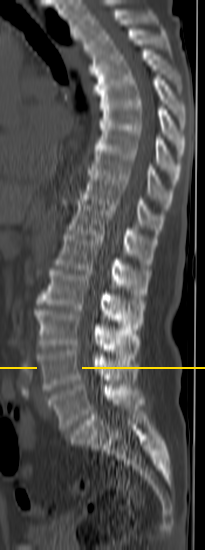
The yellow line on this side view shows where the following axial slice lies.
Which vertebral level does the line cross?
The line crosses the L4 vertebral body.
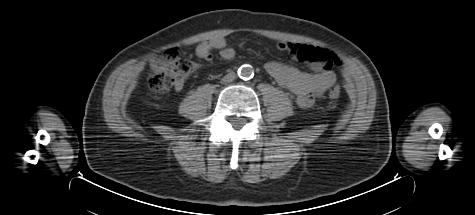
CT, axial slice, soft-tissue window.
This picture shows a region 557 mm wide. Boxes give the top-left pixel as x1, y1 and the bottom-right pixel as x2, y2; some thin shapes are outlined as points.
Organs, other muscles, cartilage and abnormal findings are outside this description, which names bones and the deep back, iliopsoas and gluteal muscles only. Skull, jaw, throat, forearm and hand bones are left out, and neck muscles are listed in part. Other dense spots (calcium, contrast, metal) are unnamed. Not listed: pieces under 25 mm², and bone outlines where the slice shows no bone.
The L4 vertebra is at x1=196 y1=85 x2=261 y2=168. Left deep back muscles: x1=241 y1=139 x2=297 y2=181. Right deep back muscles: x1=175 y1=136 x2=229 y2=180. Left psoas: x1=260 y1=85 x2=290 y2=120. Right psoas: x1=182 y1=85 x2=213 y2=119.